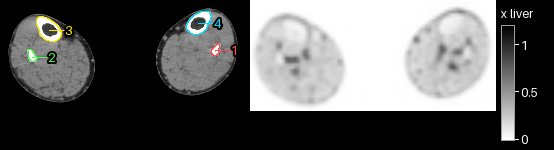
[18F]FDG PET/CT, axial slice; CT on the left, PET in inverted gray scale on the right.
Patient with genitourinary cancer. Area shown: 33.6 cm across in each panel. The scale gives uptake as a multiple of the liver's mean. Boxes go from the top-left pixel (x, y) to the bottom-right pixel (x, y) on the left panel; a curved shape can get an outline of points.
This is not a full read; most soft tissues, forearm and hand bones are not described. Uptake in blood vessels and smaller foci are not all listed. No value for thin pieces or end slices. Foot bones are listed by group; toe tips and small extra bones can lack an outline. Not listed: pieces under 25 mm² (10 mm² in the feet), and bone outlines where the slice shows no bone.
Lower legs.
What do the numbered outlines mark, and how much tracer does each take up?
1: left fibula
2: right fibula
3: right tibia, mean uptake 0.1 times the liver's
4: left tibia, mean uptake 0.1 times the liver's